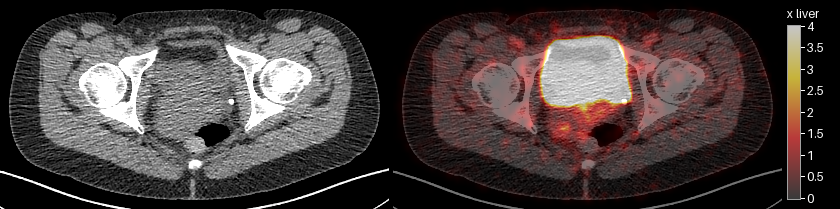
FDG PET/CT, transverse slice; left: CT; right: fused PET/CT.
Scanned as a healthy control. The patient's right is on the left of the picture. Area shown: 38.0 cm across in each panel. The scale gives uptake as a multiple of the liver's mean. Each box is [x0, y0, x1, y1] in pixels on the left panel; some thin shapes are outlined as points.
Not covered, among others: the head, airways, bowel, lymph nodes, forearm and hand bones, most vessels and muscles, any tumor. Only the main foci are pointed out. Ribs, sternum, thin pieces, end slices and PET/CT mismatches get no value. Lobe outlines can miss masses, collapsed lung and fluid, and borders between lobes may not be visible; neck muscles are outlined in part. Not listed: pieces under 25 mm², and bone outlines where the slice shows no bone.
Pelvic level.
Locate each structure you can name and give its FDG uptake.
[{"structure": "urinary bladder", "location": "[168, 54, 229, 98]", "uptake": "peak above 4 times the liver's mean, the top of the scale"}, {"structure": "left femoral artery", "location": "[257, 33, 264, 41]"}, {"structure": "right femoral artery", "location": "[116, 36, 123, 43]"}, {"structure": "left femoral vein", "location": "[250, 36, 258, 44]"}, {"structure": "right femoral vein", "location": "[124, 39, 132, 47]"}, {"structure": "left gluteus maximus", "location": "outline 338,104 343,104 343,120 329,137 226,177 214,177 210,172 210,165 227,151 262,134 306,121", "uptake": "mean uptake 0.2 times the liver's"}, {"structure": "right gluteus maximus", "location": "outline 45,105 68,121 93,125 156,151 175,165 175,175 154,177 95,153 57,143 44,127 42,114", "uptake": "mean uptake 0.2 times the liver's"}, {"structure": "left gluteus medius", "location": "[313, 82, 341, 113]", "uptake": "mean uptake 0.3 times the liver's"}, {"structure": "right gluteus medius", "location": "[39, 61, 75, 120]", "uptake": "mean uptake 0.3 times the liver's"}, {"structure": "left gluteus minimus", "location": "[304, 76, 323, 104]"}, {"structure": "right gluteus minimus", "location": "[60, 79, 89, 110]"}, {"structure": "left iliopsoas", "location": "[265, 33, 297, 55]", "uptake": "mean uptake 0.3 times the liver's"}, {"structure": "right iliopsoas", "location": "[90, 36, 116, 55]", "uptake": "mean uptake 0.2 times the liver's"}, {"structure": "left hip bone around the acetabulum", "location": "outline 227,45 260,54 266,59 263,66 253,73 253,89 265,99 267,96 283,102 283,110 247,130 245,125 251,115 250,91 244,71 234,63", "uptake": "mean uptake 0.6 times the liver's"}, {"structure": "right hip bone around the acetabulum", "location": "outline 153,50 155,56 141,74 136,91 135,115 141,125 139,132 99,110 102,105 126,101 130,95 131,79 119,70 119,61", "uptake": "mean uptake 0.6 times the liver's"}, {"structure": "coccyx or lowest sacrum", "location": "[188, 161, 200, 169]"}, {"structure": "left femur", "location": "[260, 58, 311, 103]", "uptake": "mean uptake 0.3 times the liver's"}, {"structure": "right femur", "location": "[79, 63, 126, 107]", "uptake": "mean uptake 0.2 times the liver's"}]
Increased uptake in or close to the urinary bladder lies at [147, 35, 238, 112]; peak above 4 times the liver's mean, the top of the scale. The bladder's area of uptake on PET is larger than its outline on the CT.